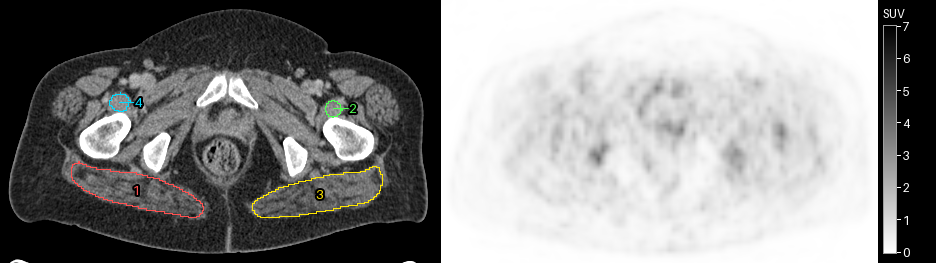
[18F]FDG PET/CT, axial slice; left: CT; right: PET, darker meaning more uptake.
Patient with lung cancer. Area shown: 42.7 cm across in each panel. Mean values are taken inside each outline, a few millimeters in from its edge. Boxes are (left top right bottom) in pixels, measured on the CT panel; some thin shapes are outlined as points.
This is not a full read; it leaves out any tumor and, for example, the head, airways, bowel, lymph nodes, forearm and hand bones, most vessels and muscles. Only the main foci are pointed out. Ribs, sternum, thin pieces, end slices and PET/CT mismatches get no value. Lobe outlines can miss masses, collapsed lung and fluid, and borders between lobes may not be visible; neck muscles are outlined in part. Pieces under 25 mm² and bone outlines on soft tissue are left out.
The slice passes through the pelvis.
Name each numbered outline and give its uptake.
1: right gluteus maximus, SUVmean 0.7
2: left iliopsoas
3: left gluteus maximus, SUVmean 0.7
4: right iliopsoas, SUVmean 1.5
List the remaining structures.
Left ischium: (284 137 307 176); SUVmean 2.3
Left pubic bone: (229 74 258 110); SUVmean 1.9
Right ischium: (144 133 169 172); SUVmean 2.5
Right pubic bone: (196 74 226 107); SUVmean 2.3
Left femur: (323 117 373 160); SUVmean 1.5
Right femur: (79 113 130 157); SUVmean 1.2